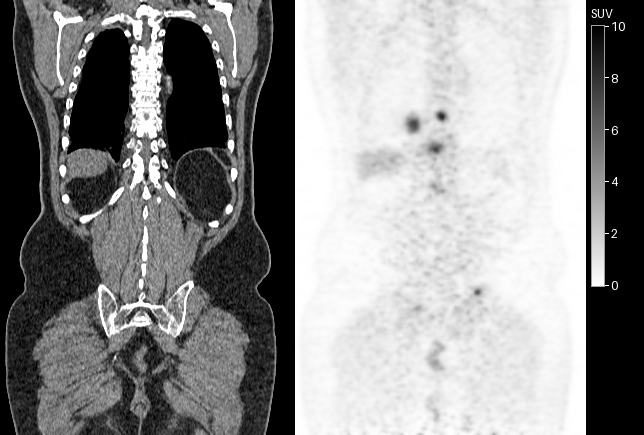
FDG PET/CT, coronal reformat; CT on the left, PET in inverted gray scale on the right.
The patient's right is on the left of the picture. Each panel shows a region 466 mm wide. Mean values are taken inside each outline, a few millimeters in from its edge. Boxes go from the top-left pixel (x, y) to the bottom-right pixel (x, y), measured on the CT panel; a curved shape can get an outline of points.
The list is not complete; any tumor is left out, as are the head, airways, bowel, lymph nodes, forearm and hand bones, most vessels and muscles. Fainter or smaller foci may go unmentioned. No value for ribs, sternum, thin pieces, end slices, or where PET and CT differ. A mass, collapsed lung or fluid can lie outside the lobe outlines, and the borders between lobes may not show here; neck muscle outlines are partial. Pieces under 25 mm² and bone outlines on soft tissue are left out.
The plane lies in the back part of the trunk.
The liver is at (66, 148) to (106, 177), SUVmean about 2.2. Left lower lobe (163, 45) to (227, 158): SUVmean about 0.5, well below the liver. The right lower lobe is at (68, 60) to (129, 160), SUVmean about 0.5, well below the liver. The left upper lobe is at (165, 19) to (209, 46), SUVmean about 0.5, well below the liver. Right upper lobe (82, 28) to (129, 70): SUVmean about 0.7, well below the liver. Aorta at (165, 73) to (173, 96). The left deep back muscles are at (146, 191) to (195, 301) and (149, 0) to (160, 6), SUVmean about 1.1. Right deep back muscles (93, 189) to (142, 303) and (120, 0) to (136, 14): SUVmean about 1.0. The left gluteus maximus is at (170, 309) to (245, 434), SUVmean about 0.9. Right gluteus maximus (39, 302) to (117, 434): SUVmean about 0.8. Left gluteus medius (189, 287) to (211, 320): SUVmean about 0.9. Left ilium (167, 279) to (193, 335): SUVmean about 1.6 outside the focus. The right ilium is at (98, 283) to (116, 335), SUVmean about 1.3. The sacrum is at outline (140, 292) (144, 294) (143, 302) (148, 302) (155, 306) (161, 306) (162, 304) (164, 306) (164, 310) (169, 317) (169, 331) (167, 333) (164, 329) (161, 329) (158, 317) (148, 306) (135, 305) (125, 315) (123, 319) (124, 327) (112, 333) (112, 317) (115, 311) (117, 313) (120, 307) (125, 304) (137, 302) and (130, 311) to (150, 325), SUVmean about 1.6. Left scapula outline (208, 0) (228, 0) (231, 6) (229, 20) (234, 36) (234, 76) (232, 76) (234, 66) (232, 32) (229, 29) (225, 15) (210, 5): SUVmean about 0.9. Right scapula outline (56, 9) (63, 17) (79, 17) (80, 19) (79, 21) (68, 21) (61, 28) (58, 45) (58, 70) (62, 83) (60, 83) (57, 76) (56, 66) (57, 39) (59, 35) (59, 26) (54, 20) (54, 11): SUVmean about 0.9. Vertebrae (parts of 18 levels), (139, 0) to (146, 1) and (135, 6) to (157, 18) and (148, 11) to (164, 27) and (121, 13) to (140, 29) and (133, 28) to (140, 40) and (149, 28) to (157, 46) and (137, 47) to (157, 61) and (135, 62) to (157, 76) and (134, 77) to (157, 91) and (134, 92) to (157, 106) and (135, 109) to (158, 123) and (137, 126) to (156, 138) and (135, 141) to (141, 151) and (151, 141) to (156, 151) and (132, 154) to (142, 181) and (149, 156) to (159, 175) and (153, 178) to (160, 188) and (130, 180) to (136, 188) and (141, 186) to (150, 198) and (156, 197) to (160, 201) and (143, 206) to (147, 218) and (142, 227) to (147, 243) and (142, 246) to (146, 260) and (142, 262) to (145, 275) and (139, 279) to (142, 288), SUVmean about 1.6 outside the foci. The right ribs are at (102, 15) to (119, 23) and (125, 30) to (130, 36) and (85, 34) to (91, 42) and (131, 43) to (136, 53) and (78, 51) to (84, 59) and (131, 54) to (136, 66) and (74, 66) to (78, 76) and (132, 71) to (135, 80) and (69, 82) to (75, 93) and (132, 90) to (133, 95) and (66, 99) to (70, 110) and (132, 105) to (134, 113) and (63, 116) to (68, 128) and (131, 122) to (135, 130) and (62, 137) to (67, 149) and (128, 139) to (133, 147) and (123, 159) to (129, 166) and (59, 165) to (64, 175) and (111, 187) to (122, 201) and (62, 195) to (67, 201) and (79, 216) to (91, 222). The left ribs are at (165, 9) to (195, 18) and (203, 24) to (211, 33) and (158, 30) to (164, 36) and (157, 41) to (161, 51) and (212, 41) to (218, 51) and (157, 56) to (161, 66) and (217, 60) to (222, 68) and (157, 75) to (159, 81) and (220, 77) to (225, 87) and (157, 90) to (158, 95) and (223, 96) to (228, 106) and (226, 116) to (230, 128) and (157, 122) to (160, 130) and (229, 139) to (233, 151) and (157, 139) to (164, 147) and (162, 159) to (166, 168) and (231, 169) to (236, 181) and (165, 182) to (172, 196) and (226, 204) to (231, 213) and (210, 221) to (218, 226).
There is a focus of increased uptake in the spine (peak SUV 8.6 in this picture), at (141, 111) to (150, 121). Focal uptake at the edge of the spine, at (133, 142) to (147, 153): peak SUV 7.4 in this picture. A focus of increased uptake lies in the right lung field, in or next to the right lower lobe, at (110, 116) to (124, 132); peak SUV 7.2 in this picture. A focus of increased uptake lies in the left ilium, at (179, 289) to (184, 293); peak SUV 6.4 in this picture. At the edge of a vertebra, degenerative change or muscle can take up FDG; infection, inflammation or a tumor can look the same.